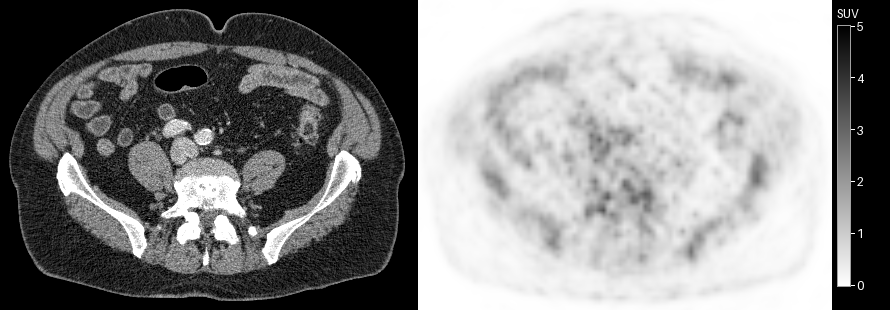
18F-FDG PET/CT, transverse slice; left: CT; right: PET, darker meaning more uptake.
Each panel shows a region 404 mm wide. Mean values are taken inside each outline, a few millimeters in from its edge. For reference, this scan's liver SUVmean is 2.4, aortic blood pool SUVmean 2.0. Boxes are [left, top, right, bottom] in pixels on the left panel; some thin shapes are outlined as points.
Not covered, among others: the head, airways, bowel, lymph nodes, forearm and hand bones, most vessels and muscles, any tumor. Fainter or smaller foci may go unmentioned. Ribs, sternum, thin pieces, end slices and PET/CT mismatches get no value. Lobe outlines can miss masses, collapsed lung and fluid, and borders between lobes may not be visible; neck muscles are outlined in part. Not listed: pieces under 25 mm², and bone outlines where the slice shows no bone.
Pelvis.
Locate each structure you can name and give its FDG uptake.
Structures:
Left common iliac artery: [195, 129, 211, 145]
Right iliac artery: [163, 120, 188, 137]
Left common iliac vein: [187, 143, 197, 157]
Right common iliac vein: [170, 141, 188, 165]; SUVmean 2.0, below the liver
Left deep back muscles: [213, 243, 260, 273]; SUVmean 0.9
Right deep back muscles: [150, 230, 200, 271]; SUVmean 0.8
Left gluteus medius: outline 349,187 352,203 345,220 322,239 292,253 284,253 284,244 290,235; SUVmean 0.7
Right gluteus medius: [64, 197, 128, 249]; SUVmean 0.8
Left psoas: [243, 150, 282, 191]; SUVmean 0.9
Left iliacus: [303, 163, 331, 208]
Right psoas: [130, 143, 171, 192]; SUVmean 1.0
Right iliacus: [102, 195, 129, 211]
Left ilium: outline 343,149 358,160 361,168 358,181 349,182 335,201 296,228 282,243 275,262 270,264 262,251 268,234 309,214 319,204 330,184 336,156; SUVmean 1.8
Right ilium: outline 64,152 74,157 84,181 105,205 143,226 146,247 140,257 134,256 130,238 115,217 74,191 62,193 56,172; SUVmean 1.7
Sacrum: [250, 226, 256, 234]
Vertebra: [162, 175, 242, 219] and [182, 222, 198, 242] and [216, 222, 232, 241] and [204, 252, 207, 264]; SUVmean 2.1